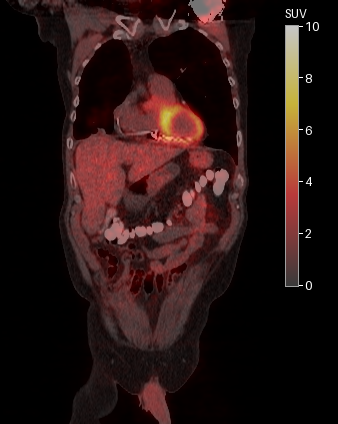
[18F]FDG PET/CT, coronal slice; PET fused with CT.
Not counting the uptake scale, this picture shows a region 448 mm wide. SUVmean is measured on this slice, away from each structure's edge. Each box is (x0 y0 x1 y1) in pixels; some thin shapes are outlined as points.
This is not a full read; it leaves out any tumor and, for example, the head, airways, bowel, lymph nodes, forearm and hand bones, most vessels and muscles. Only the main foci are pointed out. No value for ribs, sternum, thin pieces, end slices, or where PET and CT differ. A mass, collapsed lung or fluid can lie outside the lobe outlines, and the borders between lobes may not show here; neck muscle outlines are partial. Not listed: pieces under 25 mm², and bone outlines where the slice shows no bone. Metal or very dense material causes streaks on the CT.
The plane lies in the front part of the trunk.
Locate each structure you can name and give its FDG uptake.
[{"structure": "liver", "location": "(75 135 181 234)", "uptake": "SUVmean 2.4"}, {"structure": "left lower lobe", "location": "(204 128 236 160)", "uptake": "SUVmean 0.3"}, {"structure": "right middle lobe", "location": "(73 98 123 138)", "uptake": "SUVmean 0.5"}, {"structure": "left upper lobe", "location": "(149 28 234 136)", "uptake": "SUVmean 0.3"}, {"structure": "right upper lobe", "location": "(79 41 130 102)", "uptake": "SUVmean 0.3"}, {"structure": "stomach", "location": "(139 161 179 198) and (188 148 212 168)", "uptake": "SUVmean 2.0"}, {"structure": "myocardium", "location": "(155 103 205 143)", "uptake": "SUVmean 5.3"}, {"structure": "right atrium", "location": "(113 96 140 136)", "uptake": "SUVmean 1.4"}, {"structure": "left ventricle", "location": "(168 113 201 140)", "uptake": "SUVmean 2.9"}, {"structure": "right ventricle", "location": "(134 92 174 142)", "uptake": "SUVmean 2.1"}, {"structure": "aorta", "location": "(145 103 149 106)"}, {"structure": "portal and splenic vein", "location": "(124 159 130 164)"}, {"structure": "pulmonary artery", "location": "(148 73 172 95)", "uptake": "SUVmean 1.5"}, {"structure": "left clavicle", "location": "(158 11 172 31)", "uptake": "SUVmean 0.8"}, {"structure": "right clavicle", "location": "(116 15 138 35)", "uptake": "SUVmean 1.1"}, {"structure": "right ribs", "location": "(113 32 124 38) and (94 45 100 50) and (83 60 88 67) and (75 77 79 83) and (73 98 78 106) and (71 111 75 121) and (67 139 72 147) and (71 173 75 187)"}, {"structure": "left ribs", "location": "(174 19 190 29) and (199 30 206 37) and (216 43 222 50) and (223 58 228 67) and (228 77 234 85) and (232 98 237 108) and (237 131 240 145) and (238 174 242 181)"}]
Focal uptake in the lower neck or upper chest, left of the midline, at (201 17 206 22): peak SUV 3.5 in this picture.